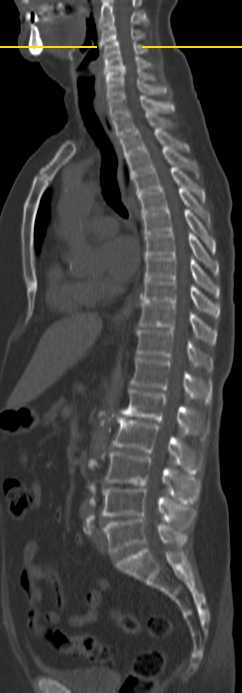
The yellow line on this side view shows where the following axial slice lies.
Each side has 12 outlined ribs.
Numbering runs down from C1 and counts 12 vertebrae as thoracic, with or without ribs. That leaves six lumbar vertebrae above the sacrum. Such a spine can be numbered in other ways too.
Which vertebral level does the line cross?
The line runs through the body of C4.
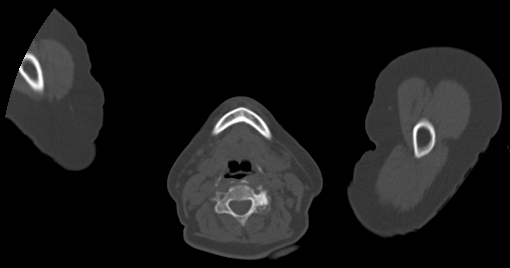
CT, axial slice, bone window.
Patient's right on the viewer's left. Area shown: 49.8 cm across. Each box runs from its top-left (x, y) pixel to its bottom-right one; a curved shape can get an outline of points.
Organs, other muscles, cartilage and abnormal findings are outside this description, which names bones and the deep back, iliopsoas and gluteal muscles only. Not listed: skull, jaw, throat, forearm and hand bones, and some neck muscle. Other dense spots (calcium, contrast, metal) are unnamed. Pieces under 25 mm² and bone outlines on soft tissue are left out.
Structures:
- C4 vertebra: (212, 186) to (268, 225)
- Left humerus: (412, 118) to (435, 158)
- Right humerus: (19, 52) to (44, 93)